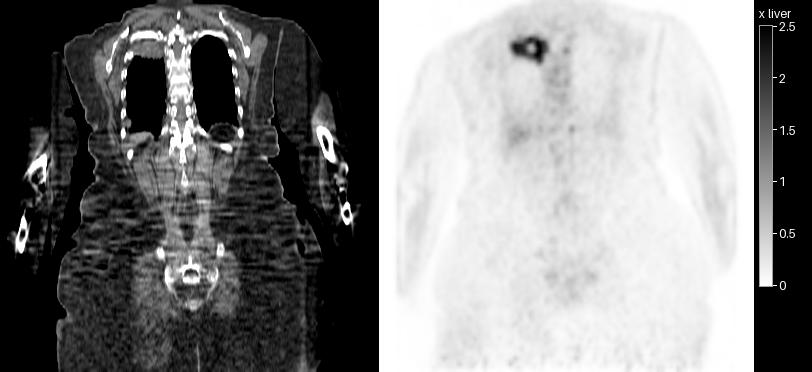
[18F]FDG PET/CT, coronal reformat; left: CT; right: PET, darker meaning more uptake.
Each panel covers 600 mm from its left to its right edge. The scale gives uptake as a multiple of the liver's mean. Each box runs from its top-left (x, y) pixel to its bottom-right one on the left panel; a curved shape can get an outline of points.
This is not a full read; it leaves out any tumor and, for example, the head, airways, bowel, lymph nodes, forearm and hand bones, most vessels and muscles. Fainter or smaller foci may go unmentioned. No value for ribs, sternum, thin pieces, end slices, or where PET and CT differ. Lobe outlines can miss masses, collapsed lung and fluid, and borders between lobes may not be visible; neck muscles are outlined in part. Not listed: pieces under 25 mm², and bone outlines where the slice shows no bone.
The plane lies in the back part of the trunk.
Liver: (130, 131) to (148, 146). Left lower lobe, (191, 34) to (237, 130), mean uptake 0.3 times the liver's. Right lower lobe, (127, 59) to (165, 133), mean uptake 0.4 times the liver's. The left deep back muscles are at (187, 144) to (228, 262) and (180, 16) to (195, 30), mean uptake 0.3 times the liver's. Right deep back muscles, (137, 144) to (186, 268) and (158, 13) to (176, 30), mean uptake 0.3 times the liver's. Left gluteus maximus (212, 256) to (240, 318): mean uptake 0.2 times the liver's. Right gluteus maximus (133, 253) to (176, 330) and (139, 341) to (167, 368): mean uptake 0.2 times the liver's. Left ilium: (216, 244) to (223, 258). The right ilium is at (157, 247) to (164, 258). Sacrum and coccyx, outline (188, 256) (191, 256) (192, 263) (198, 263) (207, 272) (213, 272) (215, 266) (217, 280) (213, 287) (212, 281) (208, 277) (201, 277) (195, 283) (190, 283) (189, 280) (182, 280) (181, 277) (177, 277) (173, 284) (173, 290) (176, 291) (176, 296) (174, 296) (165, 280) (166, 266) (169, 266) (170, 269) (180, 269) (181, 266) (187, 265) and (190, 300) to (196, 308), mean uptake 0.4 times the liver's. Left humerus (317, 125) to (335, 162): mean uptake 0.2 times the liver's. Right humerus (29, 156) to (46, 180): mean uptake 0.1 times the liver's. The left scapula is at outline (220, 13) (223, 19) (228, 19) (228, 24) (231, 25) (232, 28) (237, 28) (239, 31) (242, 43) (245, 47) (248, 47) (249, 50) (247, 58) (242, 44) (239, 43) (240, 38) (237, 37) (237, 34) (234, 33) (230, 27) (226, 27) (226, 25) (223, 24) (220, 18). Right scapula: outline (126, 28) (127, 28) (126, 37) (122, 37) (121, 40) (119, 40) (118, 43) (116, 44) (115, 49) (113, 50) (113, 55) (110, 63) (111, 68) (109, 74) (108, 74) (106, 68) (108, 59) (111, 58) (111, 53) (113, 52) (113, 47) (114, 44) (116, 43) (117, 38) (121, 37) (121, 34) (123, 33) (123, 31) (126, 30). The vertebrae (parts of 11 levels) are at (177, 13) to (179, 18) and (170, 28) to (183, 33) and (179, 34) to (190, 43) and (164, 38) to (173, 43) and (168, 50) to (186, 65) and (169, 63) to (189, 77) and (170, 78) to (189, 90) and (171, 91) to (189, 102) and (171, 106) to (176, 115) and (186, 106) to (190, 115) and (169, 119) to (195, 146) and (169, 138) to (173, 152) and (192, 141) to (195, 152) and (179, 150) to (185, 162) and (182, 169) to (186, 183), mean uptake 0.7 times the liver's. The right ribs are at (130, 28) to (162, 43) and (163, 47) to (168, 55) and (124, 50) to (132, 62) and (122, 69) to (126, 80) and (121, 88) to (124, 99) and (167, 106) to (170, 112) and (121, 109) to (124, 118) and (161, 125) to (167, 133) and (121, 128) to (124, 137) and (127, 150) to (132, 158). Left ribs at (193, 31) to (227, 40) and (186, 44) to (191, 55) and (229, 50) to (236, 58) and (187, 59) to (189, 65) and (232, 66) to (236, 77) and (235, 88) to (239, 96) and (190, 88) to (192, 96) and (238, 106) to (242, 118) and (192, 106) to (195, 112) and (197, 125) to (205, 133) and (238, 128) to (243, 137) and (223, 144) to (231, 152).
An area of increased uptake lies in the chest, right of the midline, next to a right rib, covering (132, 38) to (168, 62); peak above 2.5 times the liver's mean, the top of the scale.